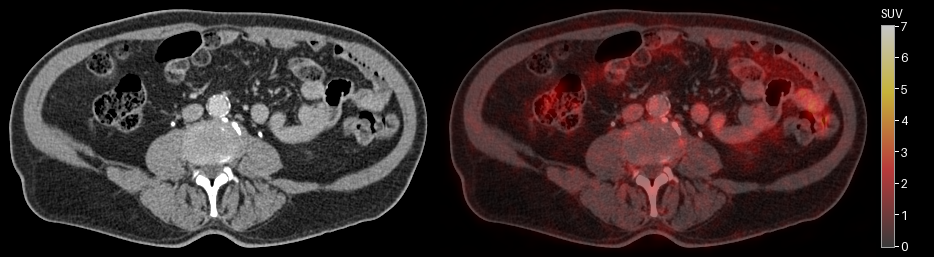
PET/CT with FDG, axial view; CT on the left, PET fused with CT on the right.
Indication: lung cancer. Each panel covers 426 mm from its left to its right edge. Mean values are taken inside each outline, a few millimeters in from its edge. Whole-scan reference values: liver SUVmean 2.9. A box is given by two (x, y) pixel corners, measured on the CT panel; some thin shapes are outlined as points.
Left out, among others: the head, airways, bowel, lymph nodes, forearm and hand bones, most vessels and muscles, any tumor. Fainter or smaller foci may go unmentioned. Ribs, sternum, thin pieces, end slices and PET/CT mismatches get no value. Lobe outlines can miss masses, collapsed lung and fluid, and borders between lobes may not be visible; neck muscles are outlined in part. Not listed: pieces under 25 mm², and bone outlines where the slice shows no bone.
The slice passes through the abdomen.
Anatomy and uptake:
- Aorta: (206, 94)-(230, 116); SUVmean about 1.4, below the liver
- Inferior vena cava: (183, 103)-(202, 121); SUVmean about 1.6, below the liver
- Left deep back muscles: (221, 183)-(280, 227); SUVmean about 0.6
- Right deep back muscles: (143, 186)-(207, 227); SUVmean about 0.7
- Left psoas: (241, 133)-(279, 173); SUVmean about 0.9
- Right psoas: (148, 131)-(182, 176); SUVmean about 0.8
- Vertebrae (parts of two levels): (224, 166)-(237, 181) and outline (221, 174) (227, 176) (227, 181) (217, 188) (214, 196) (216, 215) (211, 215) (211, 200) (208, 191) (195, 180) (198, 176) (202, 176) (213, 186) (215, 179)